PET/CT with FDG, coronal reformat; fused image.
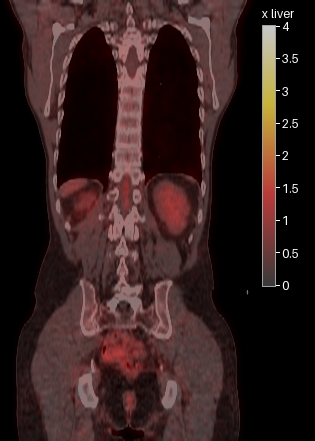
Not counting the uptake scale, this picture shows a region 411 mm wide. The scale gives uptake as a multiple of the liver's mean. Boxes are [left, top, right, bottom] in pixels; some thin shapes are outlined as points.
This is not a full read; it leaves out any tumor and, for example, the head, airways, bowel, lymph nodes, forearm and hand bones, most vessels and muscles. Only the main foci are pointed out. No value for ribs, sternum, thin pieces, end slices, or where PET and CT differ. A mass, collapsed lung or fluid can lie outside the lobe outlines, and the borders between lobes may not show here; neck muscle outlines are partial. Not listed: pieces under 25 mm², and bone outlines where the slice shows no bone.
The plane lies in the back part of the trunk.
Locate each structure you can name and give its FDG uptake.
Structures:
Left kidney: [152, 181, 189, 234]; mean uptake 1.0 times the liver's
Right kidney: [75, 194, 93, 209]
Liver: [59, 181, 85, 196]; mean uptake on this slice 0.8 times the whole liver's mean
Left lower lobe: [143, 53, 201, 180]; mean uptake 0.2 times the liver's
Right lower lobe: [56, 63, 117, 187]; mean uptake 0.1 times the liver's
Left upper lobe: [152, 25, 192, 58]
Right upper lobe: [68, 28, 113, 74]; mean uptake 0.2 times the liver's
Left deep back muscles: [130, 235, 159, 280] and [133, 0, 149, 24]; mean uptake 0.3 times the liver's
Right deep back muscles: [81, 228, 114, 293] and [108, 0, 125, 33]; mean uptake 0.3 times the liver's
Left gluteus maximus: [175, 316, 221, 440]; mean uptake 0.2 times the liver's
Right gluteus maximus: [33, 310, 80, 440]; mean uptake 0.3 times the liver's
Left gluteus medius: [168, 288, 186, 334]; mean uptake 0.3 times the liver's
Right gluteus medius: [66, 285, 81, 321]
Left ilium: [154, 281, 172, 337]; mean uptake 0.5 times the liver's
Left ischium: [162, 378, 176, 409]; mean uptake 0.3 times the liver's
Right ilium: [80, 278, 96, 337]; mean uptake 0.5 times the liver's
Right ischium: [78, 363, 97, 409]; mean uptake 0.3 times the liver's
Sacrum: [94, 294, 156, 334]; mean uptake 0.4 times the liver's
Left clavicle: [179, 0, 188, 2]
Right clavicle: [73, 0, 82, 2]
Right humerus: [42, 0, 46, 5]
Left scapula: outline 189,16 192,19 201,19 202,16 207,16 209,22 211,74 214,78 214,90 218,103 216,108 212,99 213,81 209,68 209,41 207,34 200,24 193,24 192,21 188,21; mean uptake 0.3 times the liver's
Right scapula: outline 53,22 59,22 60,25 73,25 73,27 72,30 62,30 61,33 58,34 57,40 55,41 52,50 52,62 51,63 52,83 50,88 49,112 48,115 45,115 45,103 47,102 48,99 49,88 51,83 51,56 52,55 52,47 53,46 53,31 52,30; mean uptake 0.4 times the liver's
Vertebrae (parts of 17 levels): [127, 3, 132, 15] and [127, 16, 134, 27] and [143, 19, 150, 30] and [111, 22, 117, 30] and [123, 28, 140, 40] and [114, 34, 147, 52] and [119, 50, 127, 62] and [137, 50, 142, 58] and [121, 69, 143, 83] and [119, 84, 142, 99] and [119, 100, 140, 115] and [116, 116, 140, 130] and [116, 131, 140, 146] and [115, 147, 140, 165] and [113, 169, 140, 184] and [107, 188, 118, 199] and [133, 191, 140, 202] and [108, 203, 144, 237] and [99, 216, 103, 218] and [108, 225, 111, 240] and [134, 225, 137, 240] and [115, 238, 128, 255] and [134, 250, 137, 259] and [116, 256, 127, 274] and [114, 275, 137, 293]; mean uptake 0.5 times the liver's
Right ribs: [101, 22, 109, 30] and [70, 34, 80, 49] and [106, 34, 112, 43] and [113, 50, 117, 58] and [63, 53, 70, 68] and [116, 63, 121, 74] and [60, 75, 66, 87] and [118, 78, 120, 87] and [58, 94, 63, 105] and [58, 109, 62, 121] and [56, 131, 60, 143] and [54, 150, 57, 165] and [109, 172, 112, 180] and [53, 175, 55, 190] and [56, 200, 59, 212] and [65, 222, 69, 230]
Left ribs: [153, 22, 165, 27] and [178, 28, 191, 40] and [149, 34, 154, 43] and [191, 47, 198, 62] and [144, 50, 148, 58] and [142, 63, 146, 74] and [197, 69, 202, 80] and [198, 88, 203, 102] and [199, 109, 203, 121] and [199, 128, 203, 143] and [201, 153, 204, 168] and [201, 181, 205, 193] and [198, 210, 201, 221] and [189, 235, 192, 240]